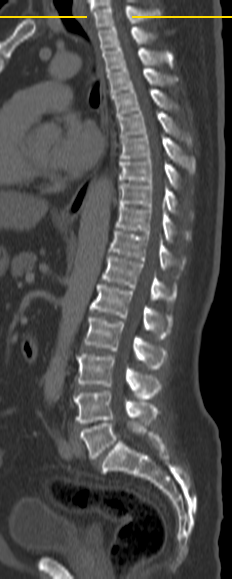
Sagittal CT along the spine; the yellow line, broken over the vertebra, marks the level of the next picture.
The line runs through the body of T1.
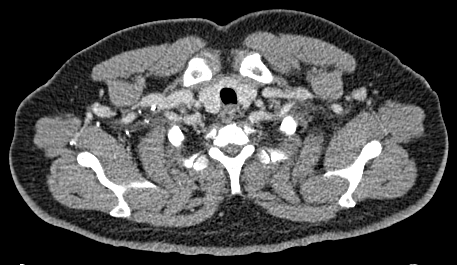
Axial CT, soft-tissue window.
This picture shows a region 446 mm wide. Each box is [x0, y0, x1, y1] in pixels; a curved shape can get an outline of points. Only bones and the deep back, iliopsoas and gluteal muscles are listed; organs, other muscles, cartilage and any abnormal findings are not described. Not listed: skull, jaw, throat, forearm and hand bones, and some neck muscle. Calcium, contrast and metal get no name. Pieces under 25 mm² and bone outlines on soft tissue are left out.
[{"structure": "T1", "location": "outline 249,145 253,146 253,151 243,159 237,174 239,192 232,192 231,174 209,151 216,148 224,156 234,159 and [214, 125, 248, 145]"}, {"structure": "part of T2", "location": "[194, 157, 206, 168] and [260, 151, 268, 162]"}, {"structure": "left rib 1", "location": "[280, 119, 294, 133]"}, {"structure": "left rib 2", "location": "[267, 149, 284, 160]"}, {"structure": "right rib 1", "location": "[169, 128, 183, 145]"}, {"structure": "right rib 2", "location": "[184, 154, 197, 166]"}, {"structure": "left clavicle", "location": "[240, 54, 273, 82]"}, {"structure": "right clavicle", "location": "[182, 57, 211, 85]"}, {"structure": "left scapula", "location": "outline 374,140 381,146 380,153 365,163 351,195 354,204 341,205 339,200 347,190 348,182 343,177 328,174 350,165 363,147"}, {"structure": "right scapula", "location": "outline 81,152 91,153 106,177 114,183 138,181 149,185 144,185 141,190 131,187 131,191 123,192 128,215 111,214 118,199 90,167 77,161"}, {"structure": "left paraspinal muscles", "location": "[241, 160, 268, 192]"}, {"structure": "right paraspinal muscles", "location": "[197, 163, 226, 195]"}]